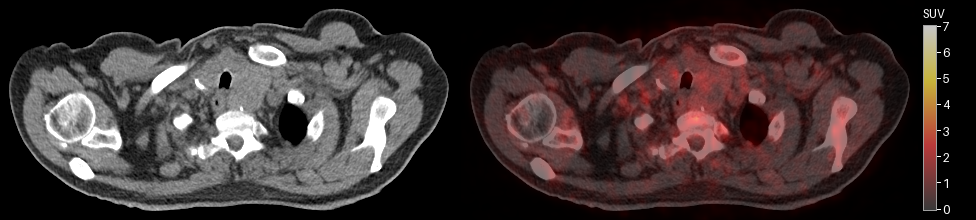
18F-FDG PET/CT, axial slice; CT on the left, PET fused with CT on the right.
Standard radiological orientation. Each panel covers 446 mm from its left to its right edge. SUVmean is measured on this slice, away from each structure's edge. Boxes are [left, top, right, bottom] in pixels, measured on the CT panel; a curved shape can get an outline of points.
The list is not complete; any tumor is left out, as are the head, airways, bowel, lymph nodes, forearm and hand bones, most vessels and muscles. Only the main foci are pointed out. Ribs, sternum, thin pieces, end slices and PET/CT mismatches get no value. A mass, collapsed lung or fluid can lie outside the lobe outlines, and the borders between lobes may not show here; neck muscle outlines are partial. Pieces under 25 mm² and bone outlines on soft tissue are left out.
Level of the thoracic inlet.
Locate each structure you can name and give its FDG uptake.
Left upper lobe: [281, 106, 305, 142]. Left thyroid lobe [223, 65, 246, 86]: SUVmean 1.6. The right thyroid lobe is at [204, 66, 222, 88], SUVmean 1.6. Left deep back muscles [243, 153, 277, 181]: SUVmean 0.9. Right deep back muscles [200, 151, 231, 178]: SUVmean 0.6. Left clavicle [249, 45, 286, 65]: SUVmean 1.6. The right clavicle is at [151, 65, 187, 93], SUVmean 0.4. Right humerus [44, 93, 95, 146]: SUVmean 0.5. The left scapula is at [359, 97, 395, 171], SUVmean 1.5. The right scapula is at [80, 126, 120, 149] and [69, 158, 93, 179], SUVmean 1.0. The vertebrae (parts of two levels) are at [216, 111, 252, 130] and [232, 129, 263, 158] and [200, 133, 226, 158], SUVmean 1.8. Right ribs at [175, 114, 191, 128] and [192, 147, 200, 153]. The left ribs are at [289, 91, 303, 104] and [307, 113, 322, 139] and [254, 123, 265, 133].